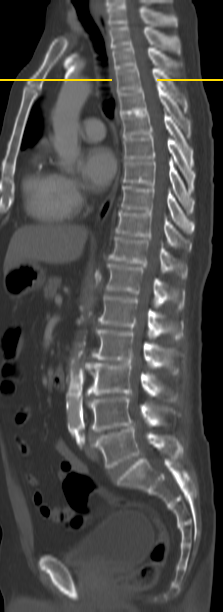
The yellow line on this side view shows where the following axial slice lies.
The line crosses the T4 vertebral body.
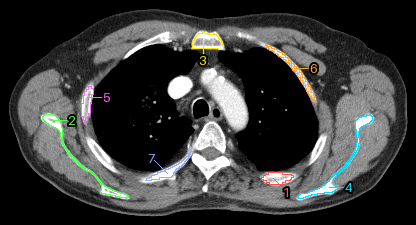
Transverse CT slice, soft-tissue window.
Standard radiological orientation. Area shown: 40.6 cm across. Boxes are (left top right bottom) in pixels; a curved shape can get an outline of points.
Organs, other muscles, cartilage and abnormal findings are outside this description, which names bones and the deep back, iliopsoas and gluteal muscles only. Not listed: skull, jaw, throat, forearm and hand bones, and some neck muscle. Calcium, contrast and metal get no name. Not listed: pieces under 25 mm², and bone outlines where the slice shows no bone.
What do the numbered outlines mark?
1: left rib 4
2: right scapula
3: sternum
4: left scapula
5: right rib 3
6: left rib 2
7: right rib 5
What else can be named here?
Part of T3: (203 185 207 190)
T4: (195 121 225 151) and (192 157 234 177)
Left rib 3: (309 137 325 164)
Right rib 2: (124 35 160 57)
Right rib 4: (88 138 116 171)
Left paraspinal muscles: (212 171 247 193)
Right paraspinal muscles: (171 169 202 191)